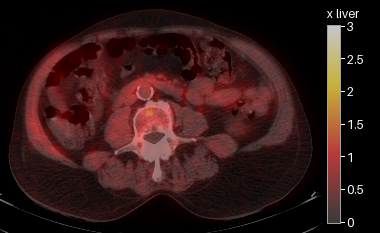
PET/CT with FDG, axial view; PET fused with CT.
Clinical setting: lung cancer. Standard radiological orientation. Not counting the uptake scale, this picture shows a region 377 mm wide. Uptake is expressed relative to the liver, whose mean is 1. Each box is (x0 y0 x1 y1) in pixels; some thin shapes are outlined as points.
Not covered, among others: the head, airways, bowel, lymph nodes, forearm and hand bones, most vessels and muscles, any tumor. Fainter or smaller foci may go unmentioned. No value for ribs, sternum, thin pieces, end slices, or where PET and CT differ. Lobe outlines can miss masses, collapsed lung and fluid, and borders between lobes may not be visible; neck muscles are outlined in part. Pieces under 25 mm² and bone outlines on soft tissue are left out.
Abdomen.
Aorta at (137 85 153 99). The inferior vena cava is at (124 94 136 103). Left deep back muscles, (164 147 214 189), mean uptake 0.3 times the liver's. Right deep back muscles (100 157 151 192): mean uptake 0.4 times the liver's. Left psoas, (175 106 204 135), mean uptake 0.4 times the liver's. The right psoas is at (105 109 130 146), mean uptake 0.7 times the liver's. Vertebrae (parts of two levels), outline 154,102 167,104 171,116 171,131 177,137 194,140 178,143 170,155 167,155 164,145 158,148 160,175 157,181 153,178 155,161 149,148 142,158 131,150 115,153 133,140 133,118 138,110 147,103 and (159 146 167 159) and (145 149 152 160), mean uptake 0.9 times the liver's.